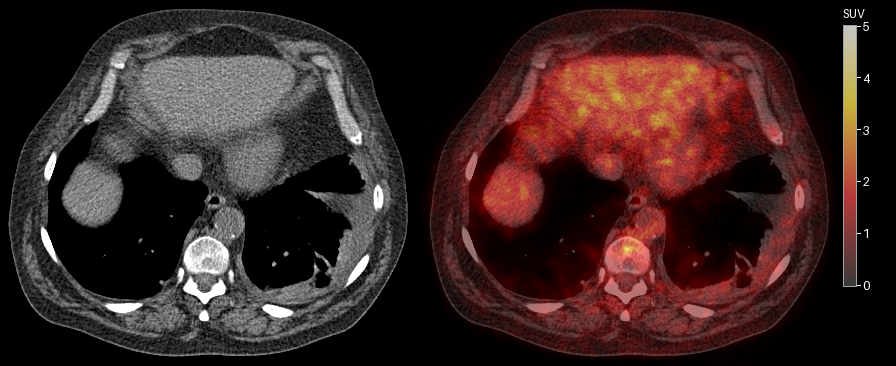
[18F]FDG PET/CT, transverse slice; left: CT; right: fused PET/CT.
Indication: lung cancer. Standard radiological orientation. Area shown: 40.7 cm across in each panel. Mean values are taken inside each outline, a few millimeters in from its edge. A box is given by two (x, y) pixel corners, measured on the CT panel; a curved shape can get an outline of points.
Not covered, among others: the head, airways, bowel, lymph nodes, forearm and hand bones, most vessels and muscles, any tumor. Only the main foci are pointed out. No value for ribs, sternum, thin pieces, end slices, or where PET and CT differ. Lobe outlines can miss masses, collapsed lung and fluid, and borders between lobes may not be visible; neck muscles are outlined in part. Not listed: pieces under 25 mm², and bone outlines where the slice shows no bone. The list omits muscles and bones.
Lower chest and upper abdomen.
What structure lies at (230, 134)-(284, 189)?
Myocardium, SUVmean 1.7.
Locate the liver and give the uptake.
At (137, 56)-(295, 133) and (63, 165)-(119, 223) and (108, 139)-(122, 152); SUVmean 2.1.
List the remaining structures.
Right lower lobe: (49, 124)-(205, 298); SUVmean 0.3
Inferior vena cava: (173, 154)-(201, 181); SUVmean 1.5
Left upper lobe: (297, 156)-(362, 192); SUVmean 0.1
Aorta: (214, 207)-(244, 239); SUVmean 1.5
Left lower lobe: (242, 177)-(347, 287) and (317, 275)-(328, 285) and (316, 259)-(325, 271); SUVmean 0.3